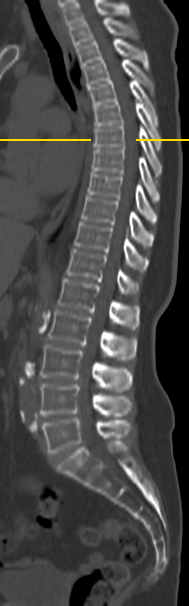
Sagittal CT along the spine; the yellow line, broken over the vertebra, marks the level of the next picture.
The slice is at T7.
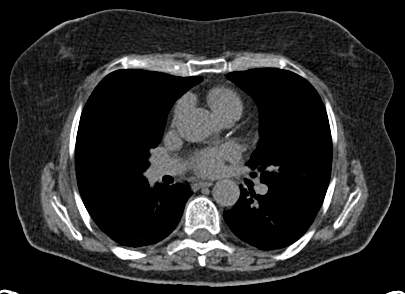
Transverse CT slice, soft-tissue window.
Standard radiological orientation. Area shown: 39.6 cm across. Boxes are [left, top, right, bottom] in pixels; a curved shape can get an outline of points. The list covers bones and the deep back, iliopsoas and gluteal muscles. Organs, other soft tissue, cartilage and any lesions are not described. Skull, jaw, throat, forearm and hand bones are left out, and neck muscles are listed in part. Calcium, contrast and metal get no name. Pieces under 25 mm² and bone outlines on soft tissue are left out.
Anatomy:
Part of T6: [199, 256, 204, 264]
T7 vertebra: [185, 197, 218, 233] and [168, 239, 233, 253]
Left 4th rib: [291, 65, 304, 76]
Left 5th rib: [326, 102, 336, 144]
Left 6th rib: [323, 180, 333, 213]
Left 7th rib: [274, 233, 312, 258]
Right 4th rib: [105, 57, 128, 73]
Right 5th rib: [69, 107, 81, 158]
Right 6th rib: [75, 194, 91, 230]
Right 7th rib: [114, 248, 145, 258]
Sternum: [187, 59, 226, 74]
Left scapula: [334, 191, 359, 226]
Right scapula: [52, 199, 81, 238]
Left deep back muscles: [208, 251, 248, 267]
Right deep back muscles: [154, 250, 196, 267]